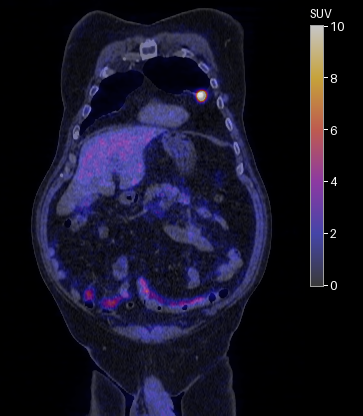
[18F]FDG PET/CT, coronal reformat; PET fused with CT.
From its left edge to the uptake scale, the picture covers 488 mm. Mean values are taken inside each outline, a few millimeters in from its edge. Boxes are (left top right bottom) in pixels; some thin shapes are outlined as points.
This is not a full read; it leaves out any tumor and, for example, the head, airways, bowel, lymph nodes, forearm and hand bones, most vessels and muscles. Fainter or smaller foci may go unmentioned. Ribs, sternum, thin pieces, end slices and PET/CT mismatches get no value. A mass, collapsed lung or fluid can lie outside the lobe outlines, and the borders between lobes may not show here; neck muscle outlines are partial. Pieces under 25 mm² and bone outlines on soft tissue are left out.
The plane lies in the front part of the trunk.
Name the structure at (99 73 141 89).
Upper lobe of the right lung.
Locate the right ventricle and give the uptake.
At (138 97 181 126); mean SUV 1.2, below the liver.
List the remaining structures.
Sternum: (140 41 156 59)
Upper lobe of the left lung: (143 58 208 93); mean SUV 0.2, well below the liver
Middle lobe of the right lung: outline 110,88 132,89 123,96 122,104 117,110 107,111 98,115 81,130 83,120 87,119 91,111 91,99 98,93 98,90 109,90; mean SUV 0.4, well below the liver
Right ribs: (99 67 105 78) and (90 86 97 95) and (82 105 90 117) and (73 126 78 138)
Stomach with its contents: (162 131 196 173) and (122 193 133 201); mean SUV 1.1, below the liver
Left ribs: (182 49 191 57) and (198 64 207 72) and (210 79 217 87) and (217 97 222 108) and (225 118 231 128) and (234 142 238 153) and (238 163 242 171)
Liver: (56 126 164 214); mean SUV 2.1
Gallbladder: (77 193 97 207); mean SUV 2.0, similar to the liver
Pancreas: (142 182 183 203); mean SUV 1.6, below the liver
Heart muscle: (176 107 189 121)
There is a focus of increased uptake in the chest, left of the midline, next to the upper lobe of the left lung (peak above the display maximum of SUV 10), at (195 90 206 102).
There is increased uptake outside the named organs at (106 300 116 306), (86 290 91 299), (143 289 148 291) and (142 281 144 284) (brightest of these: SUV up to 5.4 here).